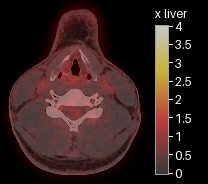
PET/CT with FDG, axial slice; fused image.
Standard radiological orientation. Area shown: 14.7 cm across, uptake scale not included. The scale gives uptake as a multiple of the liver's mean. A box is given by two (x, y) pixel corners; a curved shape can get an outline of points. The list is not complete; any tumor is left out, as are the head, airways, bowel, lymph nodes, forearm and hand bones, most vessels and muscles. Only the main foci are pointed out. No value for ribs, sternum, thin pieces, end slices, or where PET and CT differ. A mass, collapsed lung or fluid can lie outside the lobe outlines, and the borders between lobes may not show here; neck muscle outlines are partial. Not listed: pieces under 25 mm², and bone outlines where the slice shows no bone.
The slice passes through the middle of the neck.
On this slice:
- Cervical vertebra: (45, 89)-(102, 106) and outline (47, 108) (62, 113) (65, 118) (73, 122) (81, 119) (88, 112) (102, 110) (102, 114) (96, 118) (85, 118) (78, 125) (78, 134) (70, 135) (68, 134) (70, 128) (65, 121) (59, 117) (53, 118) (47, 115) (45, 112); mean uptake 0.7 times the liver's